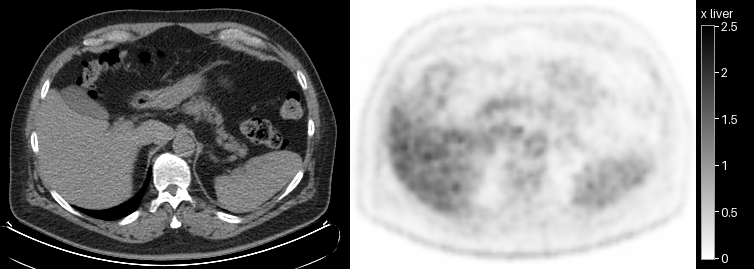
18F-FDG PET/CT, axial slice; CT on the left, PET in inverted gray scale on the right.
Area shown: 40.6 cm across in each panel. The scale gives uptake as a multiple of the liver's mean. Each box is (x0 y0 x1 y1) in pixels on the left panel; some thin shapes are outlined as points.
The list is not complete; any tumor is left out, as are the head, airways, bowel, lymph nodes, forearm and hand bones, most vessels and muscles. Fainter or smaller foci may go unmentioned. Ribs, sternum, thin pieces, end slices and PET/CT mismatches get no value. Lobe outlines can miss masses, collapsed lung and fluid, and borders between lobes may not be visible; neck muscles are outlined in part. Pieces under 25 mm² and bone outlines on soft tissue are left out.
Lower chest and upper abdomen.
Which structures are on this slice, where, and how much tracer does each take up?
The gallbladder is at (61 86 108 117). Liver, (37 89 172 208) and (141 101 169 108), here 1.1 times the whole liver's mean. The right lower lobe is at outline 148,173 149,181 132,212 114,219 93,217 84,212 108,210 131,200 142,189. The pancreas is at outline 193,96 201,96 215,106 222,117 224,130 240,145 246,146 245,154 234,152 227,139 217,137 215,123 207,121 201,114 198,116 183,111 183,105. The spleen is at (215 150 301 212), mean uptake 0.8 times the liver's. Stomach, (135 74 205 105), mean uptake 0.3 times the liver's. The aorta is at (173 133 195 155), mean uptake 0.8 times the liver's. The inferior vena cava is at (137 133 156 145). Portal and splenic vein: (116 121 133 128) and (223 144 232 150). Left deep back muscles, (179 205 224 235), mean uptake 0.3 times the liver's. Right deep back muscles, (125 206 169 238), mean uptake 0.3 times the liver's. Vertebrae (parts of two levels), (150 154 192 211) and (171 218 179 227), mean uptake 0.7 times the liver's. Right ribs: (41 81 47 97) and (31 133 37 151) and (51 191 77 214) and (120 211 140 224). Left ribs at (297 72 306 88) and (308 120 313 135) and (279 172 302 199) and (216 213 240 222).